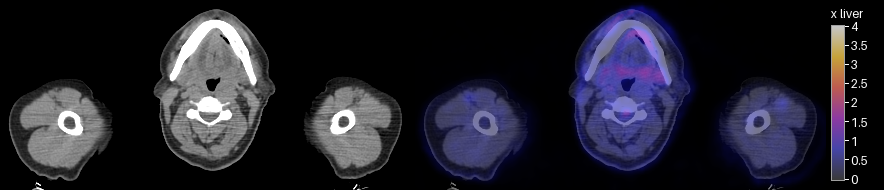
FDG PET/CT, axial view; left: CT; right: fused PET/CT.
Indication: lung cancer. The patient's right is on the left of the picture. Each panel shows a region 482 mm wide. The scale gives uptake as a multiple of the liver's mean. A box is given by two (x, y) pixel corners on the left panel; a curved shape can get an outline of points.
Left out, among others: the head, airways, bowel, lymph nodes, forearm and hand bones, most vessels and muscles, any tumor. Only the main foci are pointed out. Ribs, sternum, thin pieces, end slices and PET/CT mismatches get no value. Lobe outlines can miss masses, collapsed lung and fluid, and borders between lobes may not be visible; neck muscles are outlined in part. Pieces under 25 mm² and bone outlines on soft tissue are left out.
Level of the middle cervical spine.
On this slice:
Left humerus: (331, 110)-(355, 133); mean uptake 0.4 times the liver's
Right humerus: (58, 111)-(81, 134); mean uptake 0.4 times the liver's
Cervical vertebrae (parts of two levels): (201, 96)-(217, 109) and (193, 102)-(227, 111) and (187, 109)-(204, 122) and (211, 110)-(231, 123)
Focal uptake at the level of the middle of the neck, left of the midline, in front of the spine, at (226, 70)-(233, 75): peak uptake 1.5 times the liver's mean.